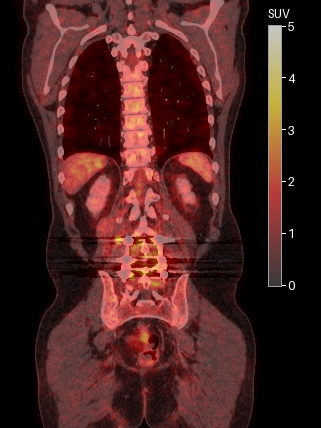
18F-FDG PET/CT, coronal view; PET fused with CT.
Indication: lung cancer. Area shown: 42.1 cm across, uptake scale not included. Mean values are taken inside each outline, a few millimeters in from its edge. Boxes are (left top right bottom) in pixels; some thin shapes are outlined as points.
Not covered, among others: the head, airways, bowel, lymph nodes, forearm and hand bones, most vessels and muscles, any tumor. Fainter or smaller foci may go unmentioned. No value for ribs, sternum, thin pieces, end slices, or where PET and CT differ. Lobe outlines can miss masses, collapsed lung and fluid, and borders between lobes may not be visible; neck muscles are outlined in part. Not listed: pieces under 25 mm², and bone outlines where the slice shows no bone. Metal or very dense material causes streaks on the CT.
The plane lies in the back part of the trunk.
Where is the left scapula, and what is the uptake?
Outline 211,0 222,1 207,29 207,35 216,57 221,90 220,98 217,96 219,84 215,76 214,53 204,30 194,24 182,24 184,21 202,24 209,14; SUVmean 1.0.
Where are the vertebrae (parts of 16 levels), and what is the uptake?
At (126 0 131 3) and (128 12 131 19) and (127 24 134 34) and (112 31 150 47) and (118 45 129 56) and (135 45 141 56) and (120 60 124 63) and (137 60 141 63) and (120 65 144 81) and (121 82 144 96) and (123 99 147 113) and (123 114 148 128) and (123 131 148 146) and (124 147 150 165) and (144 167 152 179) and (126 168 134 180) and (145 189 158 214) and (126 191 136 203) and (135 206 138 216) and (150 206 155 216) and (128 207 134 220) and (162 215 166 218) and (117 217 122 222) and (134 217 152 235) and (141 240 148 254) and (137 275 150 288) and (126 285 131 290); SUVmean 2.2.
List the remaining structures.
Right ribs: outline 99,26 105,26 105,30 90,36 80,44 81,39 85,35 and (106 35 111 41) and (112 46 116 55) and (69 56 75 66) and (116 62 121 70) and (61 76 68 85) and (59 90 65 100) and (57 107 63 116) and (57 125 62 133) and (57 146 62 158) and (59 172 63 183) and (123 176 127 183) and (66 204 70 214)
Liver: (63 153 106 193); SUVmean 2.0
Left gluteus medius: (186 281 200 316); SUVmean 0.7
Right gluteus medius: (85 277 102 321); SUVmean 0.7
Spleen: (178 152 211 182); SUVmean 2.1
Left gluteus maximus: (177 300 244 427); SUVmean 0.6
Left ribs: outline 156,20 161,21 166,24 167,27 180,32 185,36 186,40 184,40 181,36 174,32 162,26 156,25 and (151 32 157 38) and (143 47 150 54) and (190 49 199 59) and (142 61 147 68) and (198 66 204 75) and (143 77 147 84) and (202 81 209 89) and (206 95 211 105) and (208 114 213 123) and (148 129 151 133) and (210 138 214 148) and (151 146 155 154) and (212 161 217 173) and (153 172 158 180) and (212 193 217 203)
Sacrum: (115 290 173 325); SUVmean 1.5
Right deep back muscles: (108 2 127 33); SUVmean 0.7
Left deep back muscles: (153 219 185 265) and (132 0 150 32); SUVmean 0.9
Left upper lobe: outline 165,33 174,37 183,45 190,59 181,53 179,48 173,42 167,40 166,38 159,38
Left lower lobe: (148 39 211 166); SUVmean 0.7
Right ilium: (98 270 117 327); SUVmean 1.8
Left ilium: (171 273 187 327); SUVmean 1.6
Left kidney: (175 176 195 203)
Right gluteus maximus: (47 303 112 427); SUVmean 0.7
Right upper lobe: (68 39 112 91); SUVmean 0.7
Right lower lobe: (62 62 119 163); SUVmean 0.6
Right scapula: outline 48,3 54,7 56,17 62,27 82,27 85,25 86,27 79,30 70,27 63,32 53,53 53,60 47,78 48,88 45,93 44,87 49,63 54,46 60,36 60,31 46,8; SUVmean 0.9
Right kidney: (85 174 109 216)